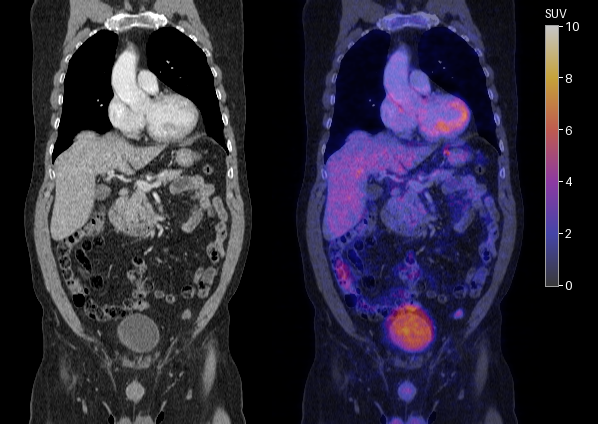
PET/CT with FDG, coronal slice; left: CT; right: fused PET/CT.
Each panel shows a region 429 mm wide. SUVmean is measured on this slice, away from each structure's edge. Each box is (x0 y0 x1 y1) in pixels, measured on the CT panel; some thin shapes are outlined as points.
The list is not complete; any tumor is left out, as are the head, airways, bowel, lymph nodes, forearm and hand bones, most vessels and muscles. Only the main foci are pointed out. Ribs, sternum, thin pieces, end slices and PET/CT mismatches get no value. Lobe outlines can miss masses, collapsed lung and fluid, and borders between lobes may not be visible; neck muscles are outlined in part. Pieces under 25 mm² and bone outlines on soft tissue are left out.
The plane lies in the middle of the trunk.
[{"structure": "bladder", "location": "(118 315 158 352)", "uptake": "SUV up to 7.3 here"}, {"structure": "gallbladder", "location": "(95 184 110 200)", "uptake": "mean SUV 1.1"}, {"structure": "liver", "location": "(49 131 164 239)", "uptake": "mean SUV 3.0"}, {"structure": "lower lobe of the left lung", "location": "(211 135 227 153)"}, {"structure": "lower lobe of the right lung", "location": "outline 82,124 100,124 108,128 104,132 98,132 94,128 81,128 73,135 69,145 55,156 53,162 54,146 59,133", "uptake": "mean SUV 0.8"}, {"structure": "middle lobe of the right lung", "location": "(58 86 111 134)", "uptake": "mean SUV 0.6"}, {"structure": "upper lobe of the left lung", "location": "(147 28 222 136)", "uptake": "mean SUV 0.5"}, {"structure": "upper lobe of the right lung", "location": "(64 30 116 89)", "uptake": "mean SUV 0.5"}, {"structure": "pancreas", "location": "(121 188 153 220) and (156 171 180 183)", "uptake": "mean SUV 2.1"}, {"structure": "stomach with its contents", "location": "(175 148 199 166)", "uptake": "mean SUV 2.6"}, {"structure": "heart muscle", "location": "outline 162,92 178,92 191,99 196,105 198,113 196,127 181,140 165,142 164,140 157,140 148,134 143,113 149,116 151,125 156,131 166,135 181,133 189,127 192,121 192,111 180,98 165,98 158,104 154,104 151,99", "uptake": "mean SUV 2.8"}, {"structure": "right atrium", "location": "(106 94 142 138)", "uptake": "mean SUV 2.5"}, {"structure": "left ventricle", "location": "(143 98 191 134)", "uptake": "mean SUV 3.5"}, {"structure": "aorta", "location": "(112 51 147 110)", "uptake": "mean SUV 2.5"}, {"structure": "portal or splenic vein", "location": "(137 182 160 190) and (107 169 114 177)"}, {"structure": "pulmonary artery", "location": "(137 69 157 93)", "uptake": "mean SUV 2.0"}, {"structure": "sternum", "location": "(115 11 155 29)"}, {"structure": "right ribs", "location": "(89 30 95 35) and (76 43 81 48) and (66 54 70 61) and (59 73 64 82) and (58 96 62 104) and (54 118 58 128) and (49 144 53 155) and (49 171 53 179)"}, {"structure": "left ribs", "location": "(160 15 165 25) and (178 26 182 31) and (189 36 196 40) and (202 49 208 55) and (211 68 215 76) and (215 90 220 98) and (222 114 226 125) and (227 141 230 151) and (227 169 231 177)"}]
Increased uptake in or close to the bladder lies at (118 306 159 348); SUV up to 7.3 here.